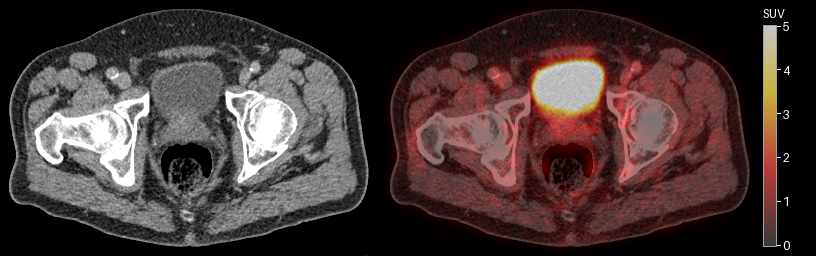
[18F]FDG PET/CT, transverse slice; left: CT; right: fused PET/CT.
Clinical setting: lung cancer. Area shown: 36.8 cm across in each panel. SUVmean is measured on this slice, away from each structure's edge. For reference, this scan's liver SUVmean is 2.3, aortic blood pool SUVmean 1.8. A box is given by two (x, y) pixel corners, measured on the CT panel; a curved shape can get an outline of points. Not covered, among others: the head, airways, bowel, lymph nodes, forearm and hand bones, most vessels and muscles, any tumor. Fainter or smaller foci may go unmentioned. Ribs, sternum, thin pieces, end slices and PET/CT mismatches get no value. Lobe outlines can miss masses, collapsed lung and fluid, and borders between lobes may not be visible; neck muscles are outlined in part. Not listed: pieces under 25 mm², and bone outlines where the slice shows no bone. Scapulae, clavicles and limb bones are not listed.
Pelvis.
The left iliac or femoral artery is at (250, 62)-(260, 73). The right iliac or femoral artery is at (106, 68)-(117, 79). The left iliac or femoral vein is at (238, 68)-(251, 84). Right iliac or femoral vein at (116, 72)-(131, 88). The left gluteus maximus is at outline (341, 149) (345, 149) (348, 155) (352, 175) (351, 185) (342, 193) (223, 230) (210, 225) (210, 219) (219, 206) (315, 171), SUVmean 0.6. Right gluteus maximus outline (33, 162) (89, 180) (116, 197) (157, 206) (168, 215) (169, 227) (156, 230) (42, 193) (29, 179): SUVmean 0.6. Left gluteus medius (313, 100)-(340, 161): SUVmean 0.8. The left gluteus minimus is at (304, 88)-(319, 141), SUVmean 0.9. Left iliopsoas (256, 60)-(292, 93): SUVmean 0.8. Right iliopsoas (76, 75)-(108, 104): SUVmean 0.9. Left hip bone outline (226, 91) (233, 94) (254, 91) (262, 95) (263, 101) (246, 115) (245, 125) (249, 123) (252, 133) (264, 142) (282, 142) (286, 146) (277, 158) (242, 182) (238, 182) (238, 175) (244, 164) (243, 138) (235, 115) (227, 108): SUVmean 0.9. Right hip bone, (101, 92)-(149, 185), SUVmean 0.8. The coccyx or lowest sacrum is at (184, 211)-(191, 219).
Further areas of uptake in the abdomen or pelvis: (152, 61)-(221, 111); peak above SUV 5, the top of the scale.